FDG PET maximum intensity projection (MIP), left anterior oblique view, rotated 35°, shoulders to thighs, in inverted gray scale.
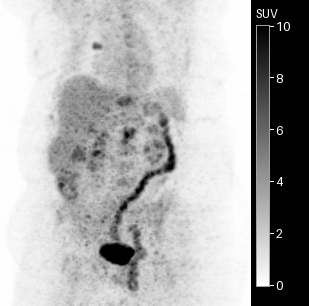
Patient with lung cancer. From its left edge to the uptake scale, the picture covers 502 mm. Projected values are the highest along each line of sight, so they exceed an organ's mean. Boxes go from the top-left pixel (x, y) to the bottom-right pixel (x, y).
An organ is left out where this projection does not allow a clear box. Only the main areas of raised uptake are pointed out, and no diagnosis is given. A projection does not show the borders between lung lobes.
The liver is at (45, 74) to (128, 179), projected value about SUV 4.1. Spleen, (136, 83) to (185, 128), projected value about SUV 2.8. Left kidney, (134, 118) to (169, 171), peak SUV 7.2 in this picture. Right kidney, (81, 122) to (112, 183), peak SUV 9.5 in this picture. Urinary bladder, (96, 241) to (138, 269), peak above SUV 10, the top of the scale.
Focal uptake in the right lung field, in or next to the right upper lobe, at (91, 43) to (103, 50): peak SUV 6.7 in this picture.
Further increased uptake at (122, 223) to (147, 291) and (85, 161) to (95, 172) (highest among them: peak SUV 8.8 in this picture) lies outside the named organs, though on this projection it may overlap them. There is also increased uptake at (107, 112) to (177, 241), (56, 170) to (80, 201), (70, 145) to (87, 164) and (87, 124) to (98, 134) on this projection (highest among them: peak above SUV 10, the top of the scale).